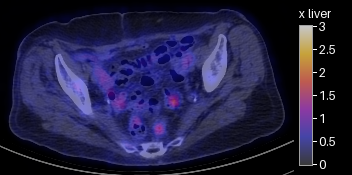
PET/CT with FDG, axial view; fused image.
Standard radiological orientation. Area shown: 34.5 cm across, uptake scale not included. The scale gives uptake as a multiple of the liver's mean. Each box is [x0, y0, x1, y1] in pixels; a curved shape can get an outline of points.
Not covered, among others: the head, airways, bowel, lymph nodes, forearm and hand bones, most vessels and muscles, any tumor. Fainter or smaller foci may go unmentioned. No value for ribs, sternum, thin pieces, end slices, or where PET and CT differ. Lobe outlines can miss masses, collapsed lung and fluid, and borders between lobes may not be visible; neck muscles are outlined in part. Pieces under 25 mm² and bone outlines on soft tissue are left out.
Pelvic level.
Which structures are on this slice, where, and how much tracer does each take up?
Outlined structures:
Left iliac artery: [186, 52, 191, 64]
Right iliac artery: [89, 61, 102, 74]
Left iliac vein: [188, 60, 194, 71]
Right iliac vein: [91, 71, 100, 83]
Left gluteus maximus: outline 252,84 244,111 238,117 197,142 186,143 187,136 224,101; mean uptake 0.2 times the liver's
Right gluteus maximus: outline 32,105 67,116 115,143 122,152 116,153 46,128 33,112; mean uptake 0.3 times the liver's
Left gluteus medius: [219, 32, 261, 97]; mean uptake 0.3 times the liver's
Right gluteus medius: outline 30,56 37,58 38,74 42,82 74,114 56,107 37,106 25,98 21,83 22,73 25,60; mean uptake 0.3 times the liver's
Left gluteus minimus: [223, 33, 238, 81]
Right gluteus minimus: outline 44,52 49,54 53,73 69,101 56,93 47,81 42,67
Left iliopsoas: outline 219,25 224,26 224,31 217,37 207,58 201,64 197,64 191,56 193,50 206,44; mean uptake 0.3 times the liver's
Right iliopsoas: outline 55,44 76,63 89,68 89,75 85,81 71,71 55,51 53,47; mean uptake 0.4 times the liver's
Left ilium: [202, 34, 226, 91]; mean uptake 0.4 times the liver's
Right ilium: [55, 55, 93, 116]; mean uptake 0.6 times the liver's
Sacrum: outline 178,137 182,137 178,145 169,145 162,154 153,157 143,156 138,151 128,152 118,143 132,144 140,151 141,144 159,142 166,146